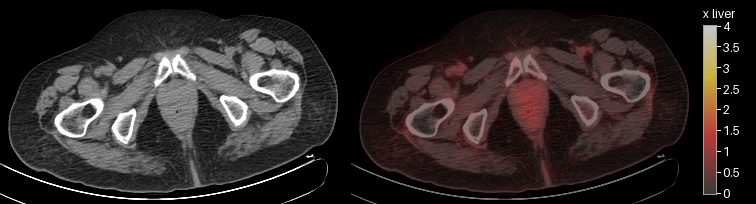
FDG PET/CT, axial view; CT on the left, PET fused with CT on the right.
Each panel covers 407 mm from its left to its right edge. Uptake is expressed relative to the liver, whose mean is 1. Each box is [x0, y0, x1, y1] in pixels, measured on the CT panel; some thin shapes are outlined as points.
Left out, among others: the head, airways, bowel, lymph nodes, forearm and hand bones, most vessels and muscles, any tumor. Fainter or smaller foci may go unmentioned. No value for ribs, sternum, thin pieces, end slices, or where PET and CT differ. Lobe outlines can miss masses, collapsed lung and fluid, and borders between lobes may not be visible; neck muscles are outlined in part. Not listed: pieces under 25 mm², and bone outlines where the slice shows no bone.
Pelvis.
[{"structure": "right femoral artery", "location": "[96, 67, 103, 73]"}, {"structure": "left gluteus maximus", "location": "[224, 106, 299, 158]", "uptake": "mean uptake 0.2 times the liver's"}, {"structure": "right gluteus maximus", "location": "[65, 141, 163, 174]", "uptake": "mean uptake 0.3 times the liver's"}, {"structure": "left iliopsoas", "location": "[243, 52, 262, 69]", "uptake": "mean uptake 0.3 times the liver's"}, {"structure": "right iliopsoas", "location": "[78, 77, 97, 94]", "uptake": "mean uptake 0.3 times the liver's"}, {"structure": "left ischium", "location": "[220, 95, 246, 125]", "uptake": "mean uptake 0.3 times the liver's"}, {"structure": "left pubic bone", "location": "[172, 54, 194, 79]", "uptake": "mean uptake 0.3 times the liver's"}, {"structure": "right ischium", "location": "[112, 109, 135, 143]", "uptake": "mean uptake 0.3 times the liver's"}, {"structure": "right pubic body", "location": "[154, 56, 170, 85]"}, {"structure": "left femur", "location": "[249, 69, 298, 101]", "uptake": "mean uptake 0.2 times the liver's"}, {"structure": "right femur", "location": "[55, 97, 104, 137]", "uptake": "mean uptake 0.2 times the liver's"}]